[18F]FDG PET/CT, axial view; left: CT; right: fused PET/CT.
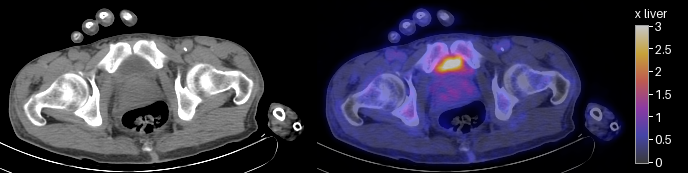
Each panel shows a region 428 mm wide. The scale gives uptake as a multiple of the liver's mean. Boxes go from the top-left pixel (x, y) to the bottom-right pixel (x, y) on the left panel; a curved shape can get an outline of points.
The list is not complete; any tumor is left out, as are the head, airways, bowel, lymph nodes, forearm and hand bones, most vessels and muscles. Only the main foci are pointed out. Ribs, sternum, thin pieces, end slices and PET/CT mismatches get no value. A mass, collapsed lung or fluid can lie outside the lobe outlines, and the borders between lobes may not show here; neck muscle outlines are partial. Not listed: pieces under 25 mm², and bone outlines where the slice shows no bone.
Pelvis.
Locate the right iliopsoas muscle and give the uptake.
At (48, 56) to (72, 71); about 0.4 x liver.
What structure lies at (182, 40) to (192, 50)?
Left femoral artery.
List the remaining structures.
Right gluteus maximus: (28, 126) to (133, 153); about 0.3 x liver
Right pubis: (99, 43) to (130, 72); about 0.8 x liver
Right femur: (24, 73) to (88, 125); about 0.5 x liver
Left iliopsoas muscle: (190, 46) to (220, 65); about 0.3 x liver
Right femoral vein: (78, 52) to (89, 60)
Left acetabulum and ischium: (175, 75) to (201, 120); about 0.6 x liver
Right acetabulum and ischium: (74, 75) to (101, 126); about 0.8 x liver
Bladder: (115, 57) to (153, 82); peak above the display maximum of 3 x liver
Left pubis: (133, 40) to (164, 68); about 0.8 x liver
Left gluteus maximus: (159, 107) to (246, 150); about 0.3 x liver
Left femur: (186, 63) to (252, 103); about 0.4 x liver
Coccyx or lowest sacrum: (144, 147) to (149, 150)
Right femoral artery: (69, 50) to (78, 59)
Left femoral vein: (175, 44) to (182, 52)
On PET there is increased uptake at (121, 57) to (144, 71), in or next to the bladder (peak above the display maximum of 3 x liver).